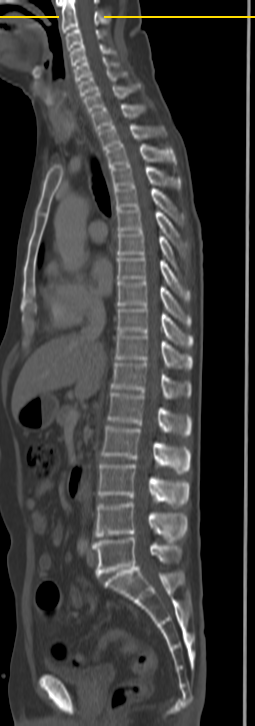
Sagittal CT along the spine; the yellow line, broken over the vertebra, marks the level of the next picture.
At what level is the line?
The line crosses the C2 vertebral body.
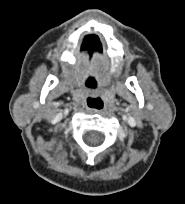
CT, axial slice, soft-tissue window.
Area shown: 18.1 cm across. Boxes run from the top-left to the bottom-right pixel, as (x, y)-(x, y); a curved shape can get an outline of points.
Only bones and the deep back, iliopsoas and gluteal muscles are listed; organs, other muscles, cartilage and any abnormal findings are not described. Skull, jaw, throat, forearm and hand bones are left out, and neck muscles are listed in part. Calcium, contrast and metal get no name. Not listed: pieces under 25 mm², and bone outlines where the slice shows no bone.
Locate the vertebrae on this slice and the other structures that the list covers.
C2 vertebra: (73, 114)-(118, 164).